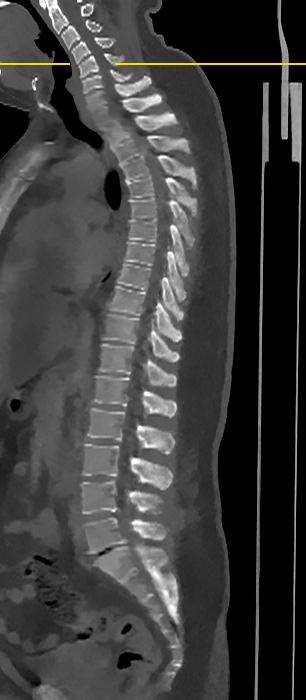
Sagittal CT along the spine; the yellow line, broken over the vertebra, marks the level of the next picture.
The line crosses the C5 vertebral body.
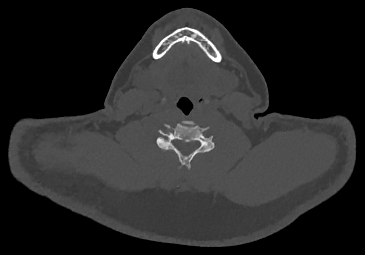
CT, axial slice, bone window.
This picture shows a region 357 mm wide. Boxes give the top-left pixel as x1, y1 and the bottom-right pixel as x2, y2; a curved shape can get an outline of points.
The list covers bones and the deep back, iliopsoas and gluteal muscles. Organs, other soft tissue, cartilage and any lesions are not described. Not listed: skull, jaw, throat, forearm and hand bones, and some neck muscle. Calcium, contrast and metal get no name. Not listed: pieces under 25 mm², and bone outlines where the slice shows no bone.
[{"structure": "C5 vertebra", "location": "outline 163,124 172,130 179,124 200,129 211,126 202,132 202,136 216,135 211,140 214,148 207,153 195,154 190,166 186,165 186,160 203,145 202,141 174,139 171,131 157,133 157,130 165,129 and x1=155 y1=141 x2=182 y2=159"}, {"structure": "left deep back muscles (part)", "location": "x1=193 y1=156 x2=213 y2=183"}]